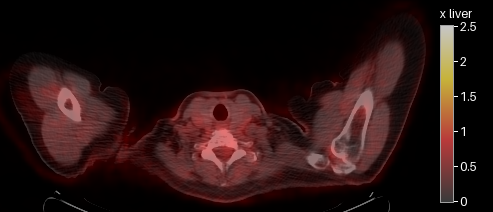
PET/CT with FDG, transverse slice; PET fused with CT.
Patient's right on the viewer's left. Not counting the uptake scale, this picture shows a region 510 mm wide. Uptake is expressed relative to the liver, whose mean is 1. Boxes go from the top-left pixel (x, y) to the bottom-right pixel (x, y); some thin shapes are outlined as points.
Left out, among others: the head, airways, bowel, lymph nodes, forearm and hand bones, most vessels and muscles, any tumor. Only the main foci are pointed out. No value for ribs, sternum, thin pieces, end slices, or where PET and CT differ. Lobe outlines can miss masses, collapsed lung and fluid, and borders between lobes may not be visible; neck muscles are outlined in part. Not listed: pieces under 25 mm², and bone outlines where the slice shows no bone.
The slice passes through the thoracic inlet.
Outlined structures:
- Left thyroid lobe: (231, 107) to (239, 124)
- Right thyroid lobe: (202, 110) to (210, 123)
- Left deep back muscles: (230, 161) to (250, 181); mean uptake 0.5 times the liver's
- Right deep back muscles: (194, 160) to (217, 180); mean uptake 0.4 times the liver's
- Left clavicle: (309, 154) to (327, 167)
- Left humerus: (331, 90) to (373, 163); mean uptake 0.3 times the liver's
- Right humerus: (58, 88) to (80, 121); mean uptake 0.4 times the liver's
- Left scapula: (333, 161) to (354, 172)
- Vertebrae (parts of two levels): outline (215, 132) (226, 132) (236, 140) (251, 142) (249, 146) (236, 148) (226, 145) (212, 147) (211, 151) (223, 164) (222, 170) (214, 161) (203, 157) (201, 149) (195, 148) (195, 144) (206, 143) and (226, 150) to (244, 165) and (244, 152) to (255, 161); mean uptake 0.7 times the liver's